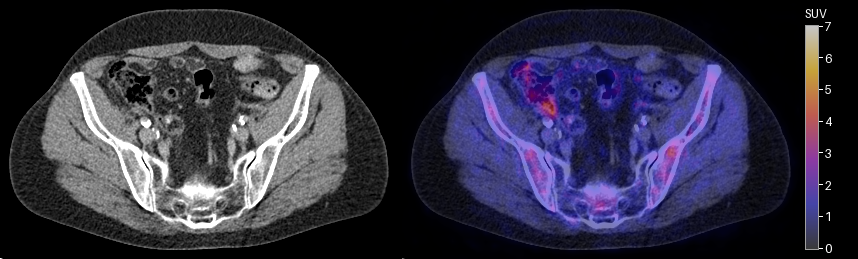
[18F]FDG PET/CT, axial slice; CT on the left, PET fused with CT on the right.
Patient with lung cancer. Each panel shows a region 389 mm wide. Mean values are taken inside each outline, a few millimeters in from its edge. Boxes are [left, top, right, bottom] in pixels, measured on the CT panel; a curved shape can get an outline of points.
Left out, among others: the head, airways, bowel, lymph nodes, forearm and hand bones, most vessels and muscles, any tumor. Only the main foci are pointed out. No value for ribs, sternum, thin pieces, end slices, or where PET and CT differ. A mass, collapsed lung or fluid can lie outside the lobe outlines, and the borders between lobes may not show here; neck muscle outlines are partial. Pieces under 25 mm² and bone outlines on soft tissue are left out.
The slice passes through the pelvis.
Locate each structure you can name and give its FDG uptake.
| Structure | Location | Uptake |
|---|---|---|
| left iliac artery | [238, 115, 247, 123] | - |
| right iliac artery | [140, 118, 150, 126] | - |
| left iliac vein | [235, 127, 248, 140] | - |
| right iliac vein | [140, 129, 153, 142] | - |
| left gluteus maximus | outline 329,161 339,161 344,167 342,177 333,188 270,222 260,225 252,222 255,212 278,187 | mean SUV 0.8 |
| right gluteus maximus | outline 60,166 74,167 110,186 126,200 142,207 156,224 156,229 129,225 78,199 58,182 55,170 | mean SUV 0.8 |
| left gluteus medius | outline 328,87 339,92 342,103 342,146 275,182 281,161 314,129 | mean SUV 1.2 |
| right gluteus medius | outline 57,98 65,104 71,129 84,143 117,164 122,183 112,182 80,163 55,159 46,151 44,129 51,104 | mean SUV 1.0 |
| left gluteus minimus | outline 317,77 327,85 316,117 307,134 288,146 288,141 305,122 309,95 | mean SUV 1.2 |
| right gluteus minimus | outline 69,89 73,90 82,119 110,147 111,152 87,140 75,128 64,103 64,95 | mean SUV 1.0 |
| left iliopsoas muscle | [248, 72, 304, 140] | mean SUV 1.0 |
| right iliopsoas muscle | [91, 86, 137, 140] | mean SUV 1.1 |
| left iliac bone | outline 308,64 314,64 319,71 311,84 304,122 280,147 262,197 249,208 248,169 254,160 252,153 273,137 291,116 305,83 | mean SUV 2.2 |
| right iliac bone | outline 77,72 82,72 100,122 142,153 140,157 148,170 151,208 144,208 135,199 114,147 87,125 80,97 71,82 72,75 | mean SUV 2.0 |
| sacrum | [143, 153, 253, 228] | mean SUV 1.5 |